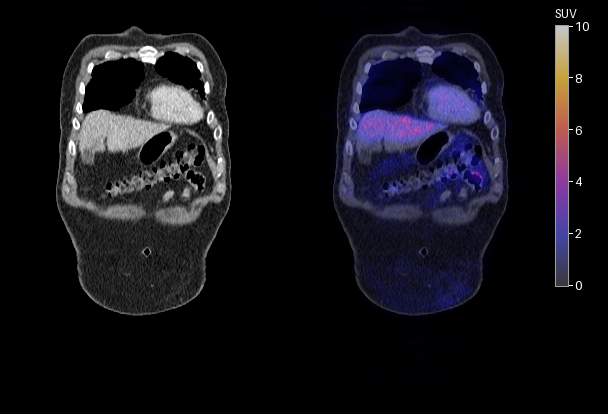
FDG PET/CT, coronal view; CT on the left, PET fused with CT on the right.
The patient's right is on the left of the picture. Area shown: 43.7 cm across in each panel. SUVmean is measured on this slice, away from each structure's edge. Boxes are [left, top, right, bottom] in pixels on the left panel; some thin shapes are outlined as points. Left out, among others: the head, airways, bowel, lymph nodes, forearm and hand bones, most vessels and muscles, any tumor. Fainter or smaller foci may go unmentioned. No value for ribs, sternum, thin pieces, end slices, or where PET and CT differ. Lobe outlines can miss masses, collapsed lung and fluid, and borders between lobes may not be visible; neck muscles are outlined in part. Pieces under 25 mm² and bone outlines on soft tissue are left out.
The plane lies in the front part of the trunk.
Outlined structures:
Gallbladder: [82, 148, 93, 162]; SUVmean 0.5, well below the liver
Liver: [79, 111, 168, 151]; SUVmean 2.4
Right middle lobe: [83, 82, 134, 111]; SUVmean 0.6, well below the liver
Left upper lobe: [155, 52, 202, 96]; SUVmean 0.6, well below the liver
Right upper lobe: [91, 60, 143, 89]; SUVmean 0.6, well below the liver
Stomach: [138, 131, 175, 164]; SUVmean 0.2, well below the liver
Right ventricle: [146, 84, 200, 123]; SUVmean 1.9, below the liver
Sternum: [139, 47, 156, 63]
Right ribs: [88, 64, 92, 72] and [80, 84, 84, 95] and [77, 103, 81, 113] and [73, 120, 78, 128] and [69, 140, 75, 153]
Left ribs: [197, 62, 201, 72] and [204, 82, 208, 93] and [207, 112, 212, 123] and [213, 127, 220, 138]